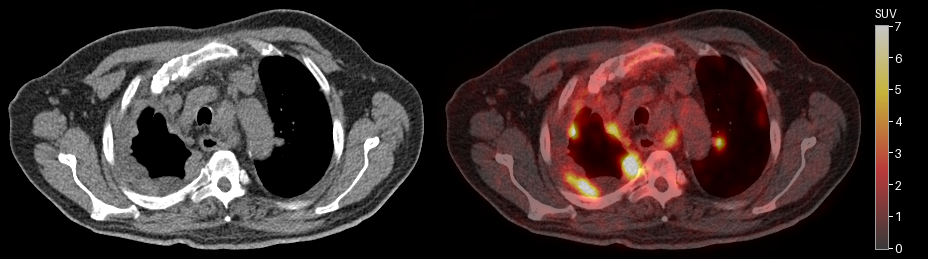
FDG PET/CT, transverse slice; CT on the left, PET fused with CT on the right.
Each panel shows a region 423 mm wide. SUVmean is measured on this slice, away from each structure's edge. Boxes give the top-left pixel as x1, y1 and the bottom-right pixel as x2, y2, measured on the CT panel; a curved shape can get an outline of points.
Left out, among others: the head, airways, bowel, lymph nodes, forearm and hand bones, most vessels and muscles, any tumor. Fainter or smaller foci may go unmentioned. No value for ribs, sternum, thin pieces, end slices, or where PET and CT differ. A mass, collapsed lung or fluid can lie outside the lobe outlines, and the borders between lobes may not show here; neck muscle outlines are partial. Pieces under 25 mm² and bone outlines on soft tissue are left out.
The slice passes through the chest.
[{"structure": "left lower lobe", "location": "x1=269 y1=188 x2=295 y2=195"}, {"structure": "left upper lobe", "location": "x1=255 y1=58 x2=332 y2=194", "uptake": "SUVmean about 0.5"}, {"structure": "aorta", "location": "x1=238 y1=101 x2=272 y2=155", "uptake": "SUVmean about 1.3"}, {"structure": "left deep back muscles", "location": "x1=230 y1=198 x2=265 y2=221", "uptake": "SUVmean about 0.7"}, {"structure": "right deep back muscles", "location": "x1=184 y1=198 x2=220 y2=220", "uptake": "SUVmean about 0.8"}, {"structure": "left scapula", "location": "outline 374,137 378,139 378,143 367,153 366,168 339,200 337,207 329,211 317,211 316,208 333,202 352,184 365,163 365,141"}, {"structure": "right scapula", "location": "outline 62,153 74,156 78,180 95,197 121,209 134,204 136,213 110,213 101,219 94,218 92,201 75,181 71,168 60,161", "uptake": "SUVmean about 0.8"}, {"structure": "sternum", "location": "x1=183 y1=41 x2=235 y2=74"}, {"structure": "vertebrae (parts of two levels)", "location": "x1=207 y1=151 x2=234 y2=169 and outline 232,158 239,170 237,181 245,192 226,203 214,194 193,201 198,190 212,183 213,170 228,165"}, {"structure": "right ribs", "location": "x1=152 y1=57 x2=184 y2=93 and x1=121 y1=79 x2=138 y2=109 and x1=104 y1=125 x2=112 y2=164 and outline 202,170 208,173 208,180 187,193 182,200 165,207 143,206 126,194 164,198 184,189"}, {"structure": "left ribs", "location": "x1=263 y1=45 x2=282 y2=55 and x1=304 y1=59 x2=328 y2=90 and x1=333 y1=121 x2=342 y2=158 and x1=240 y1=171 x2=248 y2=183"}]
Increased uptake in the chest, right of the midline, next to a right rib covers x1=167 y1=120 x2=215 y2=183 (peak over SUV 7, where the scale ends). Focal uptake in the chest, right of the midline, next to a right rib, at x1=127 y1=169 x2=164 y2=198: peak over SUV 7, where the scale ends. A focus of increased uptake lies in the chest, right of the midline, at x1=130 y1=88 x2=151 y2=140; peak over SUV 7, where the scale ends. Focal uptake in the left lung field, in or next to the left upper lobe, at x1=277 y1=134 x2=288 y2=151: peak SUV 6.6 in this picture. There is a focus of increased uptake in the chest, near the midline, next to the spine and the aorta (peak SUV 5.2 in this picture), at x1=220 y1=127 x2=242 y2=150. A focus of increased uptake lies in the chest, left of the midline, next to the spine and a left rib, at x1=238 y1=178 x2=243 y2=186; peak SUV 3.1 in this picture. At the edge of a vertebra, degenerative change or muscle can take up FDG; infection, inflammation or a tumor can look the same.